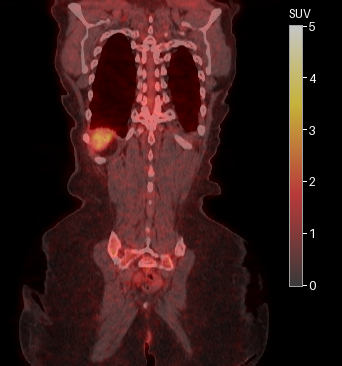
18F-FDG PET/CT, coronal reformat; PET fused with CT.
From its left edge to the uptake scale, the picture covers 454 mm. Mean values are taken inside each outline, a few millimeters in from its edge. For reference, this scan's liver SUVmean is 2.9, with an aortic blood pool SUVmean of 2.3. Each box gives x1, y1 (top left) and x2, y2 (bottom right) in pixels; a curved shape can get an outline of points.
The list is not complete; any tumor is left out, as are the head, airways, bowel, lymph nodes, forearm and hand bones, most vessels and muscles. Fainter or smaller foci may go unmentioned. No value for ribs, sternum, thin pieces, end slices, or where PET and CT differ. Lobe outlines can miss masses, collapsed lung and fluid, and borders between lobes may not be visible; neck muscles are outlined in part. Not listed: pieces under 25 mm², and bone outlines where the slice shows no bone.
The plane lies in the back part of the trunk.
Liver at x1=92 y1=130 x2=109 y2=149. The left lower lobe is at x1=167 y1=47 x2=199 y2=129, SUVmean about 0.7, well below the liver. Right lower lobe x1=90 y1=45 x2=135 y2=136: SUVmean about 0.6, well below the liver. Right upper lobe: x1=102 y1=34 x2=128 y2=53. Left deep back muscles x1=151 y1=126 x2=195 y2=251 and x1=153 y1=13 x2=168 y2=42: SUVmean about 0.7. The right deep back muscles are at x1=108 y1=133 x2=147 y2=249 and x1=130 y1=13 x2=147 y2=38, SUVmean about 0.8. Left gluteus maximus x1=158 y1=253 x2=193 y2=344: SUVmean about 0.6. Right gluteus maximus x1=95 y1=238 x2=133 y2=357: SUVmean about 0.6. Left ilium, x1=174 y1=238 x2=183 y2=256, SUVmean about 1.2. Right ilium, x1=107 y1=231 x2=119 y2=260, SUVmean about 1.8. The sacrum and coccyx are at outline 148,238 149,249 157,255 152,257 156,264 161,264 161,255 168,255 172,265 170,269 157,266 139,266 141,254 133,258 126,267 122,269 118,267 117,261 125,256 125,250 136,250 137,252 142,250 146,247 and x1=143 y1=302 x2=146 y2=307, SUVmean about 1.7. Left scapula, outline 216,8 219,9 219,14 205,32 210,58 210,70 207,74 205,70 208,63 206,45 203,34 199,29 198,31 198,28 208,22 211,11 and x1=186 y1=23 x2=194 y2=29, SUVmean about 0.9. The right scapula is at outline 73,2 78,4 86,23 95,24 106,19 108,21 108,23 103,22 92,25 87,30 87,37 83,41 83,61 87,68 85,72 82,72 81,67 81,41 86,35 86,28 68,7, SUVmean about 0.8. Vertebrae (parts of 13 levels), x1=149 y1=17 x2=152 y2=22 and x1=148 y1=26 x2=152 y2=33 and x1=133 y1=30 x2=138 y2=38 and x1=143 y1=36 x2=154 y2=44 and x1=151 y1=43 x2=166 y2=55 and x1=137 y1=45 x2=149 y2=53 and x1=141 y1=53 x2=145 y2=63 and x1=153 y1=54 x2=162 y2=63 and x1=142 y1=69 x2=145 y2=78 and x1=155 y1=69 x2=158 y2=76 and x1=155 y1=83 x2=158 y2=89 and x1=143 y1=84 x2=145 y2=91 and x1=155 y1=96 x2=162 y2=112 and x1=141 y1=98 x2=146 y2=104 and x1=134 y1=107 x2=166 y2=130 and x1=134 y1=130 x2=141 y2=136 and x1=148 y1=131 x2=154 y2=144 and x1=148 y1=150 x2=152 y2=160 and x1=148 y1=165 x2=152 y2=175 and x1=148 y1=182 x2=152 y2=190, SUVmean about 1.4. The right ribs are at outline 122,28 128,28 132,32 132,35 125,35 124,33 120,33 118,31 117,33 113,33 109,37 100,40 103,34 106,32 109,32 110,30 121,30 and x1=131 y1=41 x2=136 y2=48 and x1=94 y1=47 x2=101 y2=55 and x1=135 y1=54 x2=139 y2=61 and x1=92 y1=60 x2=97 y2=67 and x1=137 y1=66 x2=141 y2=76 and x1=89 y1=75 x2=93 y2=83 and x1=137 y1=77 x2=141 y2=89 and x1=89 y1=90 x2=91 y2=98 and x1=136 y1=92 x2=141 y2=102 and x1=86 y1=109 x2=91 y2=119 and x1=131 y1=109 x2=137 y2=121 and x1=126 y1=128 x2=133 y2=140 and x1=83 y1=133 x2=88 y2=142 and x1=95 y1=158 x2=105 y2=164. Left ribs: x1=167 y1=39 x2=195 y2=50 and x1=163 y1=53 x2=169 y2=61 and x1=193 y1=56 x2=201 y2=65 and x1=160 y1=66 x2=165 y2=74 and x1=198 y1=71 x2=203 y2=82 and x1=160 y1=79 x2=165 y2=87 and x1=200 y1=88 x2=204 y2=98 and x1=162 y1=94 x2=168 y2=102 and x1=200 y1=105 x2=204 y2=115 and x1=164 y1=109 x2=174 y2=119 and x1=198 y1=126 x2=203 y2=134 and x1=175 y1=135 x2=190 y2=147.